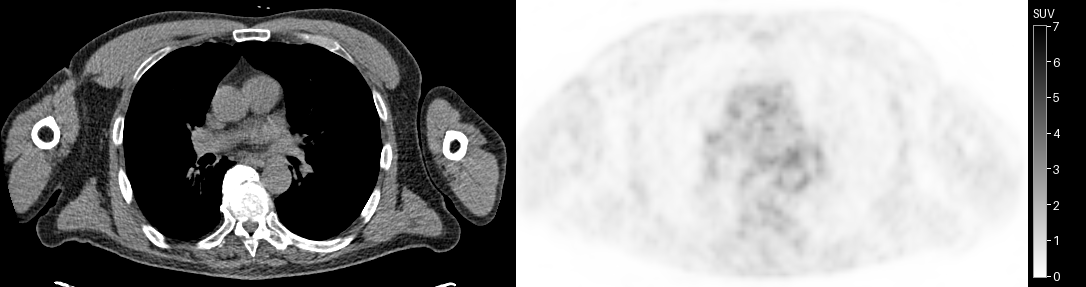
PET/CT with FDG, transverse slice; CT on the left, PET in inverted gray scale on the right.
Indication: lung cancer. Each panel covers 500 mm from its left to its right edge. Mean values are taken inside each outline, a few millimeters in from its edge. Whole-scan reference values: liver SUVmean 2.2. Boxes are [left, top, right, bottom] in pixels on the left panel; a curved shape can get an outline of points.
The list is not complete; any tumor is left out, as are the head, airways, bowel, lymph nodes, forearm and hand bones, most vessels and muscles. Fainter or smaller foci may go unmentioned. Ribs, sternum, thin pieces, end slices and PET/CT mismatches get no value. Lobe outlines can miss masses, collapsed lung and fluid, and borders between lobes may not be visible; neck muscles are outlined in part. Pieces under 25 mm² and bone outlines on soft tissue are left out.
Chest.
Anatomy and uptake:
Left lower lobe: [275, 162, 376, 240]; SUVmean 0.5, well below the liver
Right lower lobe: [134, 156, 233, 240]; SUVmean 0.5, well below the liver
Left upper lobe: [235, 42, 380, 177]; SUVmean 0.4, well below the liver
Right upper lobe: [123, 44, 239, 190]; SUVmean 0.3, well below the liver
Left atrium: [249, 130, 259, 140]
Aorta: [212, 87, 247, 120] and [261, 161, 291, 193]; SUVmean 1.6, below the liver
Pulmonary artery: [244, 76, 280, 112] and [194, 134, 231, 155]; SUVmean 1.4, below the liver
Left deep back muscles: [258, 244, 297, 261]; SUVmean 0.7
Right deep back muscles: [211, 241, 247, 261]; SUVmean 0.8
Left humerus: [443, 130, 467, 160]; SUVmean 0.3
Right humerus: [31, 116, 59, 149]; SUVmean 0.6
Sternum: [233, 29, 270, 41]
Vertebrae (parts of two levels): [224, 165, 256, 184] and [224, 173, 267, 212] and outline 261,216 265,227 279,236 285,242 285,246 277,247 267,238 254,235 260,226 257,219 and [235, 222, 247, 235] and [243, 239, 257, 255]
Right ribs: [134, 50, 166, 80] and [114, 118, 123, 144] and [120, 171, 131, 203] and outline 223,212 227,212 233,218 232,229 217,244 207,248 198,247 201,241 222,226 225,219 and [144, 227, 168, 247]
Left ribs: [331, 44, 351, 61] and [374, 93, 385, 121] and [380, 145, 390, 169] and [361, 191, 377, 223] and outline 271,212 286,230 300,238 317,242 350,240 333,250 304,249 294,243 288,244 269,226 267,220